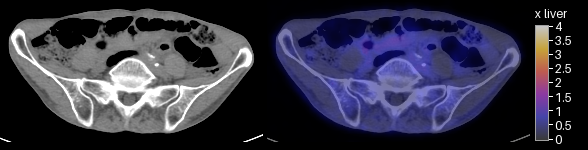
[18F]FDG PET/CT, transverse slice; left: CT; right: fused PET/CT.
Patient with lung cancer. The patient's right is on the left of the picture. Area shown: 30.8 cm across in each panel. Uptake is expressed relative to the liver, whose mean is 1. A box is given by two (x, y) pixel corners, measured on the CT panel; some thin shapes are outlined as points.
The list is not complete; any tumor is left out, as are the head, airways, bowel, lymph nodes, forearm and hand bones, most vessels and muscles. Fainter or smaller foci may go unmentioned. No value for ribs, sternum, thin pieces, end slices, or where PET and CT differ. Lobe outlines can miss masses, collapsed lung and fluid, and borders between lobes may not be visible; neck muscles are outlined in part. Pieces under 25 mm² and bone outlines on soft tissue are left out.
Pelvic level.
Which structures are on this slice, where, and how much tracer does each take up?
On this slice:
Left iliac artery: (145, 52)-(159, 65)
Right iliac artery: (98, 51)-(111, 60)
Left iliac vein: outline (141, 52) (143, 52) (146, 58) (155, 66) (162, 67) (165, 74) (161, 76) (152, 72) (140, 57)
Right iliac vein: (93, 61)-(104, 72)
Left deep back muscles: (132, 110)-(160, 131); mean uptake 0.4 times the liver's
Right deep back muscles: (95, 107)-(121, 129); mean uptake 0.5 times the liver's
Right gluteus maximus: (55, 107)-(71, 119)
Left gluteus medius: outline (238, 70) (241, 70) (241, 74) (229, 88) (200, 113) (190, 115) (192, 106) (199, 98); mean uptake 0.3 times the liver's
Right gluteus medius: outline (15, 54) (51, 80) (65, 94) (68, 104) (61, 105) (54, 101) (16, 62); mean uptake 0.4 times the liver's
Left psoas: (163, 54)-(186, 76); mean uptake 0.3 times the liver's
Left iliacus: outline (223, 70) (218, 77) (209, 82) (197, 85) (189, 85) (183, 82) (186, 79) (214, 75)
Right psoas: (71, 47)-(97, 69); mean uptake 0.4 times the liver's
Right iliacus: outline (37, 58) (45, 62) (59, 64) (73, 70) (77, 75) (68, 76) (57, 73) (41, 64)
Left ilium: outline (243, 48) (247, 48) (250, 53) (250, 63) (199, 94) (183, 118) (171, 130) (166, 130) (166, 110) (177, 100) (180, 87) (194, 88) (215, 82) (228, 71); mean uptake 0.5 times the liver's
Right ilium: outline (17, 29) (23, 32) (29, 52) (43, 67) (63, 78) (79, 79) (81, 92) (92, 103) (89, 126) (79, 121) (63, 88) (16, 51) (11, 37); mean uptake 0.6 times the liver's
Sacrum: (80, 78)-(179, 116); mean uptake 0.6 times the liver's
Vertebra: (109, 59)-(154, 84); mean uptake 0.7 times the liver's